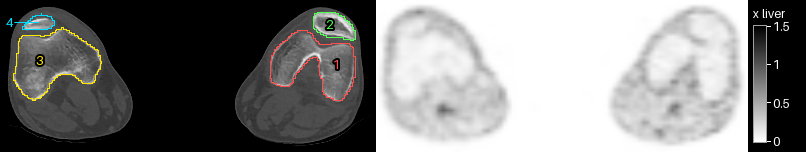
[18F]FDG PET/CT, axial slice (bone window); CT on the left, PET in inverted gray scale on the right.
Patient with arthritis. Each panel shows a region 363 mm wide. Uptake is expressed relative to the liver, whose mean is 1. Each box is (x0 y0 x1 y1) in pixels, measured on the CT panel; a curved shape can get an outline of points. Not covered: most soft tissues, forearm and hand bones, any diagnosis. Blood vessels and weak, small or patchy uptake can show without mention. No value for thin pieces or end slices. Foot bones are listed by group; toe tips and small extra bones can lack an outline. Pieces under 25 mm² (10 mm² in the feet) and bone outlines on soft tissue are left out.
At or near the knees.
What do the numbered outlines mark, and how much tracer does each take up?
1: left femur, mean uptake 0.1 times the liver's
2: left patella, mean uptake 0.1 times the liver's
3: right femur, mean uptake 0.1 times the liver's
4: right patella, mean uptake 0.2 times the liver's